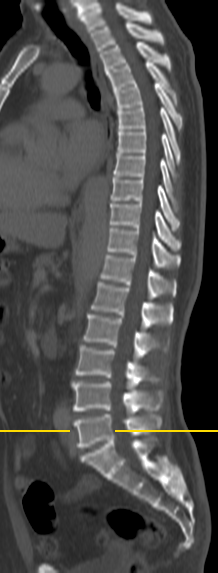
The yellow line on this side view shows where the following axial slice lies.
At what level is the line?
The line crosses the L5 vertebral body.
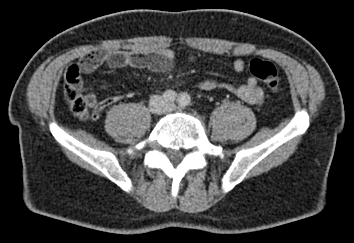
Transverse CT slice, soft-tissue window.
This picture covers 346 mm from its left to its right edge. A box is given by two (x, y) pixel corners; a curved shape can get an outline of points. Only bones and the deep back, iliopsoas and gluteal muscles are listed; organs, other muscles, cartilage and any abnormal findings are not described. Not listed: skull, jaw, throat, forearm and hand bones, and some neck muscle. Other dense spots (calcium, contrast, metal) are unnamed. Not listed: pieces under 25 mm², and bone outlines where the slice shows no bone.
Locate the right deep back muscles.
At (133, 166)-(168, 208).
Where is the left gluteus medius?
Outline (293, 138) (299, 138) (299, 147) (287, 161) (258, 176) (249, 176) (249, 172) (263, 158).
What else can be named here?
Right iliacus: (68, 129)-(105, 147)
Right psoas: (105, 105)-(150, 139)
Left psoas: (209, 103)-(253, 139)
Left deep back muscles: (182, 172)-(218, 210)
Left ilium: outline (302, 109) (309, 115) (307, 128) (274, 148) (249, 168) (241, 181) (223, 191) (223, 175) (233, 164) (237, 152) (255, 148) (269, 140) (289, 125) (296, 112)
L5 vertebra: (149, 114)-(221, 154) and outline (157, 155) (162, 155) (174, 169) (188, 155) (193, 155) (201, 167) (188, 168) (179, 178) (178, 190) (174, 194) (174, 178) (162, 168) (149, 165) and (137, 142)-(144, 148)
Left iliacus: (243, 129)-(270, 147)
Right ilium: outline (49, 122) (55, 122) (83, 145) (115, 155) (119, 167) (130, 180) (130, 190) (123, 190) (95, 165) (57, 141) (49, 130)
Right gluteus medius: outline (59, 148) (68, 149) (78, 155) (90, 163) (98, 173) (89, 173) (66, 161)